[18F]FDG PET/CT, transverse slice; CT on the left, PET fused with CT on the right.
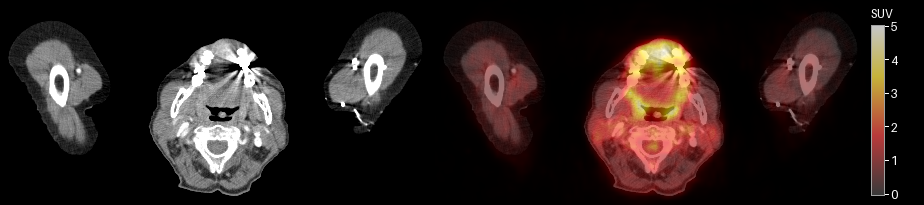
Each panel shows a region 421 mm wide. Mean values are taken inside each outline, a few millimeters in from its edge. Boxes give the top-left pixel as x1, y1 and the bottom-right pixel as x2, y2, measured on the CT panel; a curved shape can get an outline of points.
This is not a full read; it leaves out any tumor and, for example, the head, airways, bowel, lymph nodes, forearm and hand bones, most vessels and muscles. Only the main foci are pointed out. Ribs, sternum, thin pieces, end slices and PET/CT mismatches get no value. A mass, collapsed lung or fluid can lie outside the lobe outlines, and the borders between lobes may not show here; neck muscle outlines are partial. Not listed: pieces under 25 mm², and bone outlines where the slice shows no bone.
Level of the upper cervical spine.
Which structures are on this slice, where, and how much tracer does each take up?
Left humerus, x1=364 y1=52 x2=385 y2=93, mean SUV 0.8. The right humerus is at x1=50 y1=63 x2=68 y2=105, mean SUV 0.6. Cervical vertebra x1=195 y1=125 x2=239 y2=172: mean SUV 2.1.
Focal uptake at the level of the upper neck, over 4 cm in front of the spine, near the midline, at x1=208 y1=45 x2=245 y2=65: SUV up to 4.8 here. Focal uptake at the level of the upper neck, right of the midline, in front of the spine, at x1=201 y1=100 x2=209 y2=110: SUV up to 4.4 here.